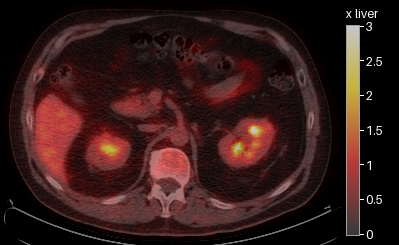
[18F]FDG PET/CT, transverse slice; PET fused with CT.
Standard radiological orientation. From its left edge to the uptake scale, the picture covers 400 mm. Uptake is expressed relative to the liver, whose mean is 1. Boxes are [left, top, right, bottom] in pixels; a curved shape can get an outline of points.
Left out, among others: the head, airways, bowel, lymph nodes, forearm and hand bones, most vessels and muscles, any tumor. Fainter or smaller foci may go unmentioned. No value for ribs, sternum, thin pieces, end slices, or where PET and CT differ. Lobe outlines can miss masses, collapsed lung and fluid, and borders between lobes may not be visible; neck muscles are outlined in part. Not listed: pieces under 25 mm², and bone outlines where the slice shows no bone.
Abdominal level.
Gallbladder: [72, 95, 80, 101]. Left kidney [217, 118, 274, 168]: mean uptake 1.2 times the liver's. The right kidney is at [87, 134, 130, 169], mean uptake 1.2 times the liver's. Liver, [35, 93, 83, 184], here 1.1 times the whole liver's mean. Pancreas [130, 93, 157, 118]: mean uptake 0.6 times the liver's. The aorta is at [170, 127, 188, 145], mean uptake 0.6 times the liver's. The inferior vena cava is at [138, 124, 157, 131]. Left deep back muscles, [171, 197, 231, 223], mean uptake 0.3 times the liver's. Right deep back muscles [92, 197, 159, 221]: mean uptake 0.4 times the liver's. Vertebrae (parts of two levels) [151, 148, 188, 202] and [148, 183, 159, 198] and [154, 191, 179, 216]: mean uptake 1.0 times the liver's. Right ribs at [34, 71, 42, 81] and [27, 112, 31, 126] and [46, 176, 60, 188] and [102, 196, 123, 203]. The left ribs are at [308, 113, 312, 127] and [271, 181, 290, 196] and [210, 199, 233, 208].
On PET there is increased uptake at [233, 143, 241, 152] and [250, 126, 259, 134], in or next to the left kidney (brightest of these: peak over 3 x liver, where the scale ends). On PET there is increased uptake at [104, 147, 112, 151], in or next to the right kidney (peak uptake 2.3 times the liver's mean).